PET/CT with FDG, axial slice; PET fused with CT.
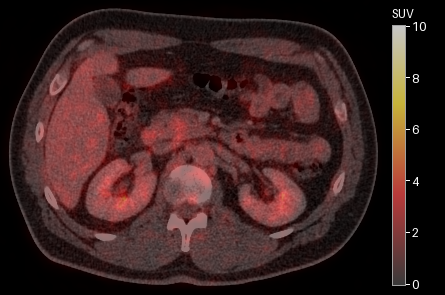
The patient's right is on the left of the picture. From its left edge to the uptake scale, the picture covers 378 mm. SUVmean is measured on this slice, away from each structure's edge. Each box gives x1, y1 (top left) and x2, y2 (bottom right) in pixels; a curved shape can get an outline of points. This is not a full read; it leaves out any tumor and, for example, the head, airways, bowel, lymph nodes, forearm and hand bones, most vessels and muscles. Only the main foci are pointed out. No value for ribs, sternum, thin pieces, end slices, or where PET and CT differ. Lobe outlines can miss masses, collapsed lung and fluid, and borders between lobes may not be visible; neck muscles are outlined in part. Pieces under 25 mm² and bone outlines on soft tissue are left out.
The slice passes through the abdomen.
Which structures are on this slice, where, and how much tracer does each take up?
| Structure | Location | Uptake |
|---|---|---|
| gallbladder | x1=93 y1=74 x2=120 y2=106 | SUVmean about 1.4 |
| left kidney | x1=238 y1=168 x2=305 y2=226 | SUVmean about 2.3 |
| right kidney | x1=86 y1=159 x2=155 y2=221 | SUVmean about 2.4 |
| liver | x1=46 y1=53 x2=117 y2=207 and x1=127 y1=68 x2=169 y2=86 | SUVmean about 2.0 |
| pancreas | x1=152 y1=110 x2=205 y2=138 | SUVmean about 2.0 |
| aorta | x1=192 y1=144 x2=214 y2=164 | SUVmean about 1.8 |
| inferior vena cava | x1=153 y1=142 x2=175 y2=153 | - |
| left deep back muscles | x1=193 y1=222 x2=266 y2=269 | SUVmean about 0.7 |
| right deep back muscles | x1=107 y1=225 x2=178 y2=264 | SUVmean about 0.7 |
| left psoas | x1=215 y1=182 x2=220 y2=204 | - |
| right psoas | x1=156 y1=193 x2=160 y2=207 | - |
| vertebrae (parts of two levels) | x1=170 y1=165 x2=211 y2=201 and x1=167 y1=213 x2=175 y2=229 and x1=198 y1=213 x2=206 y2=226 and x1=172 y1=218 x2=202 y2=250 | - |
| right ribs | x1=50 y1=74 x2=65 y2=93 and x1=36 y1=122 x2=43 y2=140 and x1=44 y1=185 x2=57 y2=207 and x1=95 y1=234 x2=114 y2=240 | - |
| left ribs | x1=335 y1=104 x2=346 y2=120 and x1=333 y1=171 x2=343 y2=192 and x1=270 y1=228 x2=292 y2=237 | - |
Increased uptake in or close to the right kidney lies at x1=119 y1=195 x2=126 y2=207; peak SUV 5.0 in this picture.